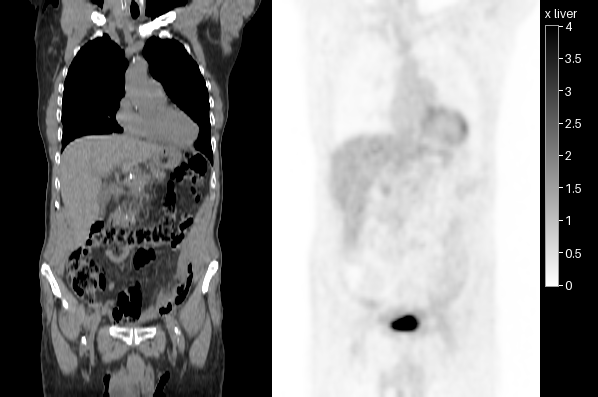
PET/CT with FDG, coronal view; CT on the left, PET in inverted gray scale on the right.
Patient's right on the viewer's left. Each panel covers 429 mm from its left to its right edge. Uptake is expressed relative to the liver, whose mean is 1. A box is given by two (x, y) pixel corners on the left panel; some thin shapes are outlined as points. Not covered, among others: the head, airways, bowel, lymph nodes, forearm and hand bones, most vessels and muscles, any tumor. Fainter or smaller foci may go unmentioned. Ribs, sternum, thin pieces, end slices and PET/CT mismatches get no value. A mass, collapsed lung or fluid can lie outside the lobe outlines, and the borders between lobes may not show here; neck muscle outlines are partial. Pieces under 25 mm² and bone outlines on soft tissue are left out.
The plane lies in the middle of the trunk.
The gallbladder is at (97, 184)-(109, 218), mean uptake 0.3 times the liver's. Liver, (61, 134)-(163, 246), here 1.0 times the whole liver's mean. Right lower lobe: (62, 134)-(80, 149). Right middle lobe, (62, 97)-(122, 133), mean uptake 0.1 times the liver's. Left upper lobe, (144, 38)-(212, 162), mean uptake 0.2 times the liver's. The right upper lobe is at (63, 34)-(126, 112), mean uptake 0.1 times the liver's. Pancreas (124, 166)-(164, 190): mean uptake 0.7 times the liver's. Stomach, (152, 147)-(181, 168), mean uptake 0.8 times the liver's. Right thyroid lobe at (124, 16)-(134, 30). Myocardium, outline (165, 106) (171, 106) (172, 109) (181, 109) (182, 113) (186, 113) (187, 116) (193, 119) (198, 128) (197, 137) (193, 143) (189, 143) (188, 146) (176, 146) (175, 143) (168, 143) (167, 140) (163, 140) (160, 137) (160, 134) (157, 133) (152, 124) (152, 116) (155, 115) (157, 109) (164, 109), mean uptake 1.2 times the liver's. Right atrium (116, 97)-(142, 137): mean uptake 0.7 times the liver's. The left ventricle is at (165, 116)-(194, 143), mean uptake 1.0 times the liver's. The right ventricle is at (138, 116)-(162, 143), mean uptake 0.8 times the liver's. The aorta is at (126, 56)-(151, 115), mean uptake 0.8 times the liver's. Left external iliac or femoral artery at outline (167, 316) (173, 316) (183, 334) (184, 346) (182, 349) (177, 343) (174, 325) (168, 321). Right femoral artery: (81, 338)-(85, 346). Right external iliac or femoral artery at (90, 313)-(96, 318). Left femoral vein at (166, 319)-(176, 343). Right external iliac or femoral vein: (88, 316)-(99, 343). Main pulmonary artery (146, 78)-(165, 108): mean uptake 0.8 times the liver's. The left gluteus minimus is at (209, 281)-(213, 287). The left iliopsoas is at (180, 281)-(203, 337), mean uptake 0.4 times the liver's. Right iliopsoas, (60, 284)-(85, 340), mean uptake 0.3 times the liver's. Left pubic bone at (134, 328)-(155, 343). The left ilium is at (203, 263)-(217, 293). The right pubic bone is at (110, 325)-(132, 343). The right ilium is at outline (43, 263) (50, 269) (52, 277) (57, 284) (60, 296) (55, 296) (50, 281) (42, 274) and (63, 300)-(66, 305). Left clavicle at outline (167, 13) (174, 13) (173, 21) (161, 24) (160, 27) (156, 27) (155, 30) (151, 30) (150, 33) (145, 34) (145, 37) (142, 37) (139, 30) (141, 25) (155, 22) (156, 19) (159, 19) (160, 16) (166, 16). The right clavicle is at (92, 13)-(104, 24). Right ribs: (91, 31)-(101, 40) and (74, 47)-(79, 55) and (63, 69)-(66, 77) and (59, 84)-(63, 93) and (58, 97)-(61, 105) and (57, 109)-(60, 121) and (58, 128)-(61, 140) and (56, 153)-(59, 165) and (56, 178)-(59, 190). Left ribs: (169, 34)-(171, 37) and (185, 44)-(189, 52) and (199, 66)-(203, 74) and (206, 81)-(210, 90) and (209, 97)-(213, 105) and (210, 116)-(214, 124) and (211, 138)-(214, 152) and (212, 172)-(215, 183).
Further areas of uptake in the abdomen or pelvis: (118, 316)-(147, 330); peak over 4 x liver, where the scale ends.